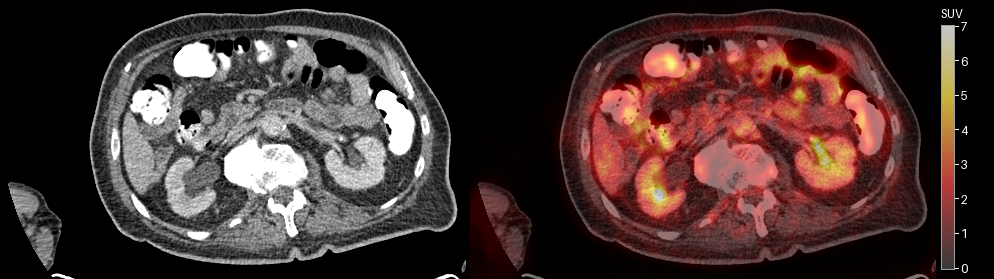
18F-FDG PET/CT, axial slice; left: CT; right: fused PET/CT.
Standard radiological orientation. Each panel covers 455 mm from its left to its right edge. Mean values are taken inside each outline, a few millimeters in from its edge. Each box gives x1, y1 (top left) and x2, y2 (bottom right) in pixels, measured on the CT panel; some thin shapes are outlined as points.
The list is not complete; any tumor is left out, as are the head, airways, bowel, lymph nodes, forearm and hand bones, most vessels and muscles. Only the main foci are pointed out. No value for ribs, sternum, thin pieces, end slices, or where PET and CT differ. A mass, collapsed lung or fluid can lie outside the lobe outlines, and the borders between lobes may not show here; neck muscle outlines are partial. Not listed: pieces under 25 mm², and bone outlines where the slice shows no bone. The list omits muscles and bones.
Abdominal level.
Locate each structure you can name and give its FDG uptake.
[{"structure": "gallbladder", "location": "x1=141 y1=125 x2=156 y2=138"}, {"structure": "left kidney", "location": "x1=324 y1=136 x2=385 y2=189", "uptake": "SUVmean about 3.5, above the liver"}, {"structure": "right kidney", "location": "x1=164 y1=158 x2=214 y2=215", "uptake": "SUVmean about 3.7, above the liver"}, {"structure": "liver", "location": "x1=123 y1=113 x2=156 y2=192", "uptake": "SUVmean about 2.6"}, {"structure": "pancreas", "location": "x1=218 y1=102 x2=242 y2=124"}, {"structure": "aorta", "location": "x1=260 y1=113 x2=283 y2=135", "uptake": "SUVmean about 2.9, similar to the liver"}, {"structure": "inferior vena cava", "location": "x1=228 y1=122 x2=243 y2=135"}]
Increased uptake in or close to the left kidney lies at x1=342 y1=138 x2=372 y2=173; peak over SUV 7, where the scale ends. On PET there is increased uptake at x1=176 y1=185 x2=197 y2=207, in or next to the right kidney (peak over SUV 7, where the scale ends).
There is increased uptake outside the named organs at x1=195 y1=57 x2=205 y2=69, x1=327 y1=67 x2=338 y2=76, x1=325 y1=90 x2=334 y2=99 and x1=309 y1=57 x2=315 y2=63 (brightest of these: peak SUV 5.9 in this picture). Uptake is also increased at x1=189 y1=129 x2=198 y2=146 (peak SUV 5.5 in this picture).